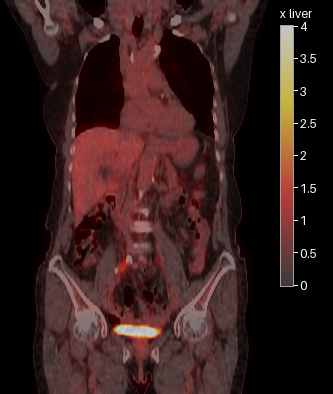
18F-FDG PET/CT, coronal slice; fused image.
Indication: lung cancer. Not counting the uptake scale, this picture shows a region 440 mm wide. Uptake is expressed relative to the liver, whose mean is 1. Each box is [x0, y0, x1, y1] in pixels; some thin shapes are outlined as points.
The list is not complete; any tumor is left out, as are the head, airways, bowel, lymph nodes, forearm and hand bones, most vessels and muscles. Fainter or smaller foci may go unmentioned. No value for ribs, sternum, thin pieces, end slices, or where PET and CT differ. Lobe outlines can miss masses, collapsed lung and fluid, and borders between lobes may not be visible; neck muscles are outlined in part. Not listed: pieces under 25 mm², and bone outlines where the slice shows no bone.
The plane lies in the middle of the trunk.
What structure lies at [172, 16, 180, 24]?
Left clavicle.
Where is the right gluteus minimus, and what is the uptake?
At [59, 281, 70, 321]; mean uptake 0.3 times the liver's.
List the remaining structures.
Right middle lobe: [76, 97, 122, 133]; mean uptake 0.3 times the liver's
Left ribs: [173, 31, 182, 37] and [199, 47, 202, 52] and [210, 63, 212, 71] and [213, 81, 216, 87] and [213, 100, 215, 105] and [213, 116, 216, 124] and [214, 131, 217, 140] and [216, 150, 219, 162] and [220, 172, 222, 180]
Right atrium: [120, 103, 148, 133]; mean uptake 0.7 times the liver's
Pulmonary artery: [144, 69, 161, 90]; mean uptake 0.7 times the liver's
Right ilium and acetabulum: outline 54,256 60,256 61,265 66,274 72,278 83,296 93,306 97,306 97,309 105,319 105,337 101,337 100,328 96,327 93,321 78,321 76,318 75,306 65,281 55,271 49,271 49,263 54,259; mean uptake 0.4 times the liver's
Right gluteus medius: [45, 275, 59, 324]; mean uptake 0.3 times the liver's
Aorta: [127, 47, 154, 108] and [139, 150, 156, 196]; mean uptake 0.7 times the liver's
Left gluteus medius: [222, 269, 235, 321]; mean uptake 0.3 times the liver's
Right pubic bone: [123, 347, 129, 362]
Right humerus: [35, 0, 58, 33]; mean uptake 0.2 times the liver's
Right iliac artery: outline 126,256 130,256 130,265 125,265 124,268 120,268 119,271 116,272 115,284 112,293 110,293 109,296 112,272 117,268 117,266 121,266 122,263 126,262
Myocardium: outline 167,103 179,103 180,106 185,106 187,112 193,116 193,127 188,133 183,133 182,137 165,137 164,133 158,133 155,130 154,125 158,125 162,131 167,131 168,134 179,134 180,131 185,131 188,127 188,116 184,112 180,112 179,108 166,108
Left thyroid lobe: [144, 6, 152, 30]
Left iliopsoas: outline 158,228 161,228 165,237 168,238 176,250 187,285 192,285 193,281 204,278 216,263 217,268 207,281 207,284 186,305 180,305 177,297 169,287 158,249 and [196, 335, 212, 359]; mean uptake 0.3 times the liver's
Left ilium and acetabulum: outline 221,253 229,253 233,260 234,268 224,271 216,281 215,287 207,300 205,315 202,315 201,318 189,318 179,328 179,334 175,334 174,325 177,316 184,309 184,306 191,303 197,294 203,290 210,278 216,274 220,265; mean uptake 0.4 times the liver's
Right femur: [73, 316, 98, 340]; mean uptake 0.2 times the liver's
Left upper lobe: [160, 31, 213, 127]; mean uptake 0.2 times the liver's
Left humerus: [230, 16, 234, 21]
Left lower lobe: [199, 125, 213, 137]
Left pubic bone: [151, 347, 158, 362]
Vertebra: [136, 228, 141, 230]
Inferior vena cava: [122, 197, 130, 237] and [124, 163, 131, 174] and [122, 131, 135, 137] and [122, 184, 125, 193]
Right external iliac vein: [103, 297, 108, 309]
Liver: [72, 128, 143, 224]; here 1.0 times the whole liver's mean
Left external iliac vein: [170, 297, 176, 309]
Left femur: [183, 316, 207, 340]; mean uptake 0.2 times the liver's
Right thyroid lobe: [125, 6, 132, 30]
Stomach: [160, 134, 198, 168]; mean uptake 0.7 times the liver's
Left gluteus minimus: [210, 281, 223, 324]; mean uptake 0.3 times the liver's
Right ribs: [100, 34, 109, 43] and [84, 53, 87, 58] and [76, 78, 77, 83] and [73, 97, 75, 102] and [73, 116, 75, 121] and [72, 128, 75, 137] and [70, 147, 73, 155] and [69, 163, 71, 171] and [68, 181, 69, 190]
Right lower lobe: [109, 125, 112, 127]
Right iliopsoas: [72, 250, 114, 305] and [73, 344, 86, 359]; mean uptake 0.4 times the liver's
Right upper lobe: [76, 38, 122, 102]; mean uptake 0.2 times the liver's
Right clavicle: [95, 19, 102, 27]
Left ventricle: [153, 106, 188, 133]; mean uptake 0.7 times the liver's
Left iliac artery: [168, 291, 173, 299] and [141, 256, 146, 265]
Right common iliac vein: [127, 247, 129, 252]
Pancreas: [164, 166, 176, 187]
Urinary bladder: [117, 322, 160, 340]; peak above 4 times the liver's mean, the top of the scale